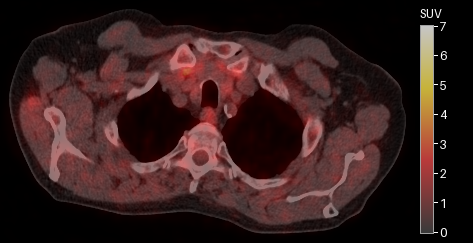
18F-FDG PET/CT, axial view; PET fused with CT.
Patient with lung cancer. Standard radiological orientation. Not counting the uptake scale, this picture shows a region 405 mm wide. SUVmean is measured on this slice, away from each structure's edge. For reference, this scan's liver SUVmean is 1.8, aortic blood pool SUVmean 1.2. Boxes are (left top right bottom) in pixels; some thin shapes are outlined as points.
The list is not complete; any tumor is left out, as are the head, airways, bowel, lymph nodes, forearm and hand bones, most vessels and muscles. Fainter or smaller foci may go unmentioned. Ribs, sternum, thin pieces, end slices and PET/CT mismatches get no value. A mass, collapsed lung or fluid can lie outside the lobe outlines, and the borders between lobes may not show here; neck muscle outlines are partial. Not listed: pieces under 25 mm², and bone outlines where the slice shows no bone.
The slice passes through the chest.
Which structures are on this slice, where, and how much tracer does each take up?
On this slice:
Left upper lobe: (222 91 300 178); SUVmean 0.4, well below the liver
Right upper lobe: (119 87 197 161); SUVmean 0.3, well below the liver
Left thyroid lobe: (210 64 232 97); SUVmean 1.5, below the liver
Right thyroid lobe: (190 64 209 101)
Left deep back muscles: (201 173 234 196); SUVmean 0.7
Right deep back muscles: (158 168 189 190); SUVmean 0.8
Left clavicle: (228 55 248 73)
Right clavicle: (166 44 195 69); SUVmean 1.7
Left scapula: outline 358,151 363,153 363,157 348,165 345,179 332,193 331,201 337,212 335,215 327,217 323,214 323,209 331,200 325,195 307,195 288,200 310,191 332,187 342,176 345,156
Right scapula: outline 49,107 62,112 68,139 93,162 62,153 56,164 59,172 56,180 49,175 54,139 53,128 44,116; SUVmean 1.0
Sternum: (193 39 243 59)
Vertebrae (parts of two levels): (190 122 218 135) and outline 191,136 214,140 215,158 229,168 232,178 225,178 217,169 208,169 197,178 184,166 167,169 170,160 181,159 187,153 and (190 181 197 192)
Right ribs: (127 76 157 99) and (105 122 118 144) and outline 183,137 185,145 182,150 172,155 165,166 162,164 150,172 139,172 131,166 153,162 169,155
Left ribs: (259 65 287 99) and (301 119 321 156) and outline 220,143 224,144 232,162 248,176 286,181 260,189 251,186 241,176 232,173 231,164 218,153
There is a focus of increased uptake in the chest, near the midline, next to the right clavicle and the right thyroid lobe (peak SUV 3.1 in this picture), at (181 67 192 76).